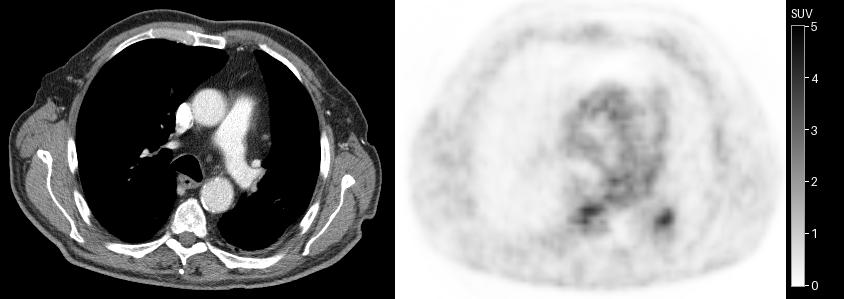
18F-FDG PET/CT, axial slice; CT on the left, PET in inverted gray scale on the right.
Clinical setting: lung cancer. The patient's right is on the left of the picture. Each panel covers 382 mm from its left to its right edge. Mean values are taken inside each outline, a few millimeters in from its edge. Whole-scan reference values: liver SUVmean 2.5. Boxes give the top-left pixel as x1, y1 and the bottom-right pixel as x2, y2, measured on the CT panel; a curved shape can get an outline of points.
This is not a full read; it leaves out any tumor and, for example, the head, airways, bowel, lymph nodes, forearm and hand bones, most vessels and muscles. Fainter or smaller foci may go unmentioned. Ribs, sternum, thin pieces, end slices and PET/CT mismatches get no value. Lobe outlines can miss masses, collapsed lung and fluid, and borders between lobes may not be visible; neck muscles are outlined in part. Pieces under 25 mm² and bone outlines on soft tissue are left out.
The slice passes through the chest.
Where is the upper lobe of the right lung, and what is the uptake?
At x1=77 y1=39 x2=225 y2=227; mean SUV 0.3, well below the liver.
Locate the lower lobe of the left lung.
At x1=219 y1=211 x2=230 y2=227.
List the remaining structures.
Left ribs: x1=263 y1=47 x2=301 y2=81 and x1=320 y1=136 x2=328 y2=178 and x1=300 y1=204 x2=318 y2=233 and outline 209,245 245,259 279,258 264,267 231,267 212,251
Lower lobe of the right lung: x1=108 y1=180 x2=174 y2=241; mean SUV 0.5, well below the liver
Upper lobe of the left lung: x1=220 y1=51 x2=319 y2=252; mean SUV 0.5, well below the liver
Right ribs: x1=111 y1=30 x2=153 y2=56 and x1=68 y1=140 x2=76 y2=172 and x1=75 y1=193 x2=90 y2=224 and outline 166,235 168,235 163,242 141,256 118,252 109,247 112,244 148,244
Vertebrae (parts of two levels): x1=172 y1=199 x2=205 y2=236 and x1=171 y1=239 x2=179 y2=244 and outline 168,240 183,248 198,248 204,245 205,250 192,253 183,263 179,254 166,244 and x1=194 y1=244 x2=204 y2=246; mean SUV 2.5
Sternum: x1=192 y1=33 x2=224 y2=48
Right scapula: outline 39,150 46,151 51,156 50,189 72,220 82,241 71,236 70,221 48,189 48,166 38,155
Pulmonary artery: x1=212 y1=96 x2=251 y2=187; mean SUV 1.8, below the liver
Left paraspinal muscles: x1=188 y1=254 x2=222 y2=276; mean SUV 0.5
Left scapula: outline 346,175 352,177 353,183 344,190 339,209 326,228 310,243 307,252 303,254 307,243 323,228 339,205 341,181
Right paraspinal muscles: x1=146 y1=250 x2=178 y2=270; mean SUV 0.7
Aorta: x1=192 y1=90 x2=224 y2=126 and x1=200 y1=177 x2=233 y2=212; mean SUV 2.0, below the liver
A focus of increased uptake lies in the left lung field, in or next to the upper lobe of the left lung, at x1=266 y1=215 x2=274 y2=223; SUV up to 3.9 here.